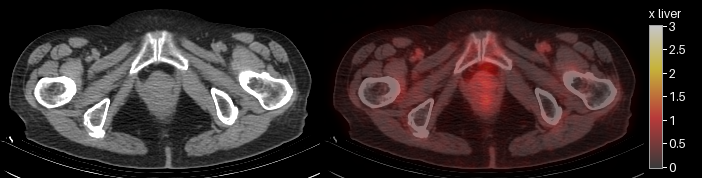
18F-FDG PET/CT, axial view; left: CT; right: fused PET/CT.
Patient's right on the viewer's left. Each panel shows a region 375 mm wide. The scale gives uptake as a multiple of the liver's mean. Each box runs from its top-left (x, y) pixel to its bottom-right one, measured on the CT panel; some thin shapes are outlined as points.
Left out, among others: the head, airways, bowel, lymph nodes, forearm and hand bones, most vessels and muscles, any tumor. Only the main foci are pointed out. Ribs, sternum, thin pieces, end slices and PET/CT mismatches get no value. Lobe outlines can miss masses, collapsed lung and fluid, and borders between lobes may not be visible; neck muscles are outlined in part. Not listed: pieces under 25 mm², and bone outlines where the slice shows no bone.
Pelvis.
Left femoral artery: (220, 43) to (224, 48). Left gluteus maximus, (187, 113) to (274, 155), mean uptake 0.2 times the liver's. Right gluteus maximus, outline (47, 112) (70, 120) (94, 138) (122, 135) (136, 139) (143, 144) (144, 150) (140, 153) (124, 153) (75, 141) (50, 124) (45, 115), mean uptake 0.3 times the liver's. The left iliopsoas is at (233, 46) to (260, 66), mean uptake 0.2 times the liver's. The right iliopsoas is at (62, 59) to (81, 77), mean uptake 0.3 times the liver's. Left pubic bone (158, 32) to (187, 70): mean uptake 0.6 times the liver's. The left ischium is at (211, 88) to (237, 124), mean uptake 0.2 times the liver's. Right ischium (84, 99) to (108, 137): mean uptake 0.2 times the liver's. Right pubic bone (130, 35) to (156, 73): mean uptake 0.6 times the liver's. Left femur, (239, 69) to (291, 109), mean uptake 0.2 times the liver's. The right femur is at (34, 76) to (76, 107), mean uptake 0.2 times the liver's.